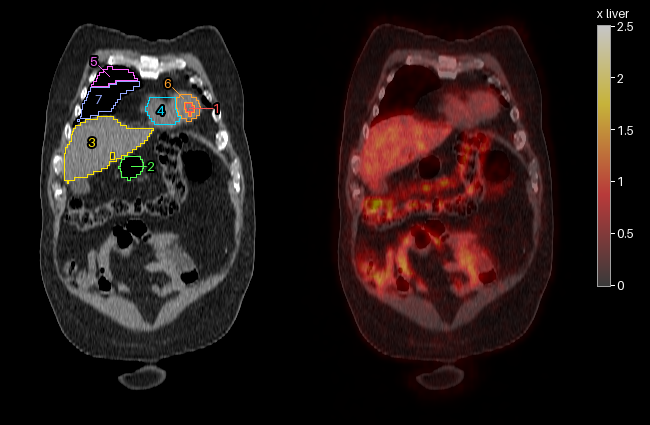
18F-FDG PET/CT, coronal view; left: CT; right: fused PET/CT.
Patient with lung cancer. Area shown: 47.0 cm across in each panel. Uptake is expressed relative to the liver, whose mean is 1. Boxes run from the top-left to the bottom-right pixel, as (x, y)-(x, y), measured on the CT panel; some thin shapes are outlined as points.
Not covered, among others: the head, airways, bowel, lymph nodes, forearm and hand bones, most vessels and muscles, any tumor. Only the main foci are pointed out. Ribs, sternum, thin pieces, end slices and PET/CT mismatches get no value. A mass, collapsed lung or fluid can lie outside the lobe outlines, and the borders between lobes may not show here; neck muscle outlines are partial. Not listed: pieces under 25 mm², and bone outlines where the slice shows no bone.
The plane lies in the front part of the trunk.
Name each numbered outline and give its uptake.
1: left ventricle
2: stomach with its contents, about 0.2 x liver
3: liver, mean uptake on this slice 0.9 times the whole liver's mean
4: right ventricle, about 0.5 x liver
5: upper lobe of the right lung, about 0.2 x liver
6: heart muscle
7: middle lobe of the right lung, about 0.2 x liver
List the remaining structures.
Gallbladder: (71, 178)-(89, 193); about 0.7 x liver
Upper lobe of the left lung: (203, 97)-(207, 105)
Sternum: (137, 56)-(160, 77)
Right ribs: (89, 75)-(95, 80) and (81, 87)-(85, 99) and (75, 106)-(80, 115) and (65, 125)-(69, 136) and (54, 156)-(58, 161)
Left ribs: (205, 94)-(210, 99) and (213, 109)-(220, 121)